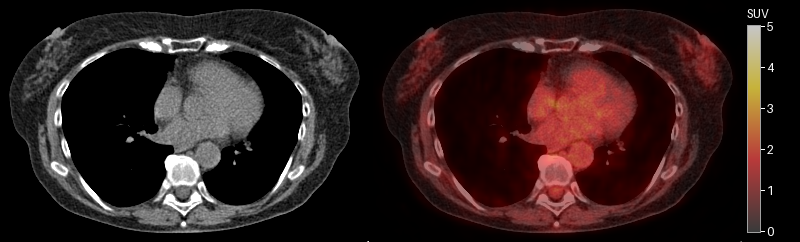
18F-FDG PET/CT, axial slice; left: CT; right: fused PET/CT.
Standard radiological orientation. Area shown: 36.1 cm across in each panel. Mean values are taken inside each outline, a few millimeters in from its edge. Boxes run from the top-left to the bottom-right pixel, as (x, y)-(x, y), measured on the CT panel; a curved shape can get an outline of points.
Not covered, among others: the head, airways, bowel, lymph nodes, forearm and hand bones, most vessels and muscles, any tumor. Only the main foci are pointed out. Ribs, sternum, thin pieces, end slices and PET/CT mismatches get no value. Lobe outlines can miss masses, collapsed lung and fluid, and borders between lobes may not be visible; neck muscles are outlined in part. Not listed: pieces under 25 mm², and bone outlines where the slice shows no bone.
The slice passes through the chest.
[{"structure": "left lower lobe", "location": "(204, 119)-(300, 204)", "uptake": "SUVmean about 0.6"}, {"structure": "right lower lobe", "location": "(62, 84)-(172, 206)", "uptake": "SUVmean about 0.4"}, {"structure": "right middle lobe", "location": "(70, 50)-(174, 115)", "uptake": "SUVmean about 0.3"}, {"structure": "left upper lobe", "location": "(225, 53)-(301, 121)", "uptake": "SUVmean about 0.3"}, {"structure": "myocardium", "location": "(212, 81)-(264, 133)", "uptake": "SUVmean about 1.4"}, {"structure": "left atrium", "location": "(164, 113)-(229, 143)", "uptake": "SUVmean about 1.9"}, {"structure": "right atrium", "location": "(153, 79)-(183, 120)", "uptake": "SUVmean about 1.7"}, {"structure": "left ventricle", "location": "(205, 96)-(249, 124)", "uptake": "SUVmean about 2.1"}, {"structure": "right ventricle", "location": "(187, 62)-(241, 92)", "uptake": "SUVmean about 1.5"}, {"structure": "aorta", "location": "(196, 142)-(220, 169) and (184, 94)-(201, 113)", "uptake": "SUVmean about 1.9"}, {"structure": "left deep back muscles", "location": "(190, 207)-(227, 223)", "uptake": "SUVmean about 1.0"}, {"structure": "right deep back muscles", "location": "(142, 208)-(178, 223)", "uptake": "SUVmean about 1.1"}, {"structure": "left scapula", "location": "(295, 167)-(302, 176)"}, {"structure": "right scapula", "location": "(52, 162)-(66, 175)"}, {"structure": "sternum", "location": "(167, 39)-(201, 51)"}, {"structure": "vertebrae (parts of two levels)", "location": "(166, 156)-(198, 177) and (167, 173)-(194, 187) and (192, 193)-(200, 200) and (164, 198)-(201, 214)"}, {"structure": "right ribs", "location": "(81, 53)-(103, 69) and (56, 82)-(67, 95) and (55, 110)-(61, 126) and (62, 139)-(69, 157) and (81, 178)-(111, 209) and (159, 182)-(166, 196)"}, {"structure": "left ribs", "location": "(261, 56)-(280, 69) and (295, 82)-(306, 95) and (302, 102)-(309, 115) and (298, 124)-(304, 140) and (272, 158)-(291, 192) and (198, 182)-(213, 201)"}]